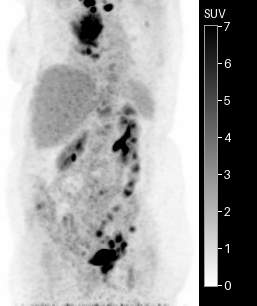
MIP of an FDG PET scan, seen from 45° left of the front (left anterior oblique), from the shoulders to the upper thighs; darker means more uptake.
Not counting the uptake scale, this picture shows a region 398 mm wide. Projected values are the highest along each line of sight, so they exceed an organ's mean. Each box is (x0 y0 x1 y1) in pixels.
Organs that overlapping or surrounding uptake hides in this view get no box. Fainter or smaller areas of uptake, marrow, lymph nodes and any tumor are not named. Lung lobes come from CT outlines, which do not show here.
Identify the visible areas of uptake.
Visible uptake, head to foot:
- Liver: (28 64 106 149); projected value about SUV 2.6
- Spleen: (117 80 155 119); projected value about SUV 2.1
- Left kidney: (110 107 143 168); peak above SUV 7, the top of the scale
- Right kidney: (54 119 94 173); peak above SUV 7, the top of the scale
- Urinary bladder: (84 235 122 276); peak above SUV 7, the top of the scale
An area of increased uptake lies at the levels from the lower neck down to the chest, right of the midline, covering (69 0 104 62); peak above SUV 7, the top of the scale. There is a focus of increased uptake in the lower neck or upper chest, left of the midline (peak above SUV 7, the top of the scale), at (101 2 115 12).
Further areas of uptake project over the abdomen or pelvis at (114 232 127 262), (123 107 135 116), (96 107 110 114), (122 188 132 197), (131 164 139 173) and (94 229 104 237); highest among them: peak above SUV 7, the top of the scale.